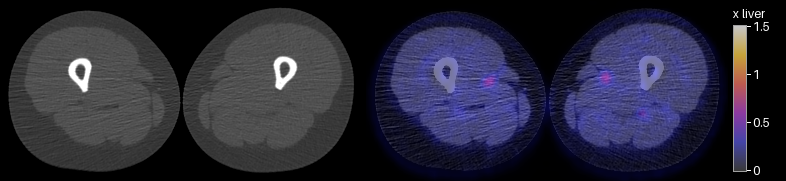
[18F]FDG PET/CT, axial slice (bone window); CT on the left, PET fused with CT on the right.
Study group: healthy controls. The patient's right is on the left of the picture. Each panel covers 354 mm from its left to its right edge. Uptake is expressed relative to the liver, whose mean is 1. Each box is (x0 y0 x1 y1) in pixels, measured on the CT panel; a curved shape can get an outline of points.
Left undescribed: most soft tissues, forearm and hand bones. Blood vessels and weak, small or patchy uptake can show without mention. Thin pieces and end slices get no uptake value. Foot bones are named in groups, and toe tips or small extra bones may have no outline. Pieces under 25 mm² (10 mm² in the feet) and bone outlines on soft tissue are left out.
The slice passes through the thighs.
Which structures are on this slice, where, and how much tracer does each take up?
The left femur is at (273 55 297 90), mean uptake 0.2 times the liver's. Right femur (67 56 91 92): mean uptake 0.2 times the liver's.